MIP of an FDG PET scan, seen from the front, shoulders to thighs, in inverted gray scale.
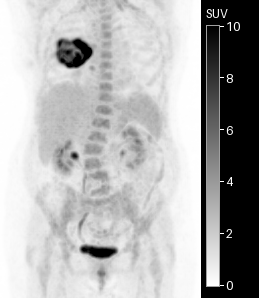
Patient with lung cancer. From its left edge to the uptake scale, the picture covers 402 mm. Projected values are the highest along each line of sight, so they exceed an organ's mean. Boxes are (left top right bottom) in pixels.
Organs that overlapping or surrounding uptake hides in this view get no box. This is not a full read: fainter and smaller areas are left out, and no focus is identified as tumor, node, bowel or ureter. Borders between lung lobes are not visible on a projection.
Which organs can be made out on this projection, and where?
Liver (37 78 136 168): projected value about SUV 2.4. The spleen is at (118 90 162 142), projected value about SUV 2.6. Left kidney, (116 119 148 175), peak SUV 5.8 in this picture. The right kidney is at (48 134 80 177), peak SUV 9.4 in this picture. Urinary bladder (78 243 119 261): peak above SUV 10, the top of the scale.
Increased uptake in the chest, right of the midline covers (54 36 96 68) (peak above SUV 10, the top of the scale). There is a focus of increased uptake in the lower neck, left of the midline (peak SUV 3.8 in this picture), at (115 0 123 10). A focus of increased uptake lies in the lower neck, left of the midline, at (119 0 128 4); peak SUV 3.8 in this picture. Focal uptake over the right deep back muscles, at (99 68 105 75): peak SUV 3.4 in this picture.
Further increased uptake at (78 213 87 228) and (97 269 105 277) (brightest of these: peak SUV 5.8 in this picture) lies outside the named organs, though on this projection it may overlap them.